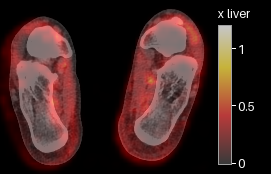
[18F]FDG PET/CT, transverse slice; fused image.
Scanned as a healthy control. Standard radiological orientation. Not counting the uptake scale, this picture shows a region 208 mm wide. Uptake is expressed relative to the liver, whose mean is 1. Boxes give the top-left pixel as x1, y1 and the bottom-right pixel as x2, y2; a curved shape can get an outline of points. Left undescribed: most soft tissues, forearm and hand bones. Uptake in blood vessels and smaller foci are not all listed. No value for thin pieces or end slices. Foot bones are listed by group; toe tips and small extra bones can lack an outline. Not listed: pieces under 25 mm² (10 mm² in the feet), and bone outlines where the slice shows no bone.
Ankle or foot level.
Left tarsal bones, x1=135 y1=17 x2=196 y2=145, mean uptake 0.1 times the liver's. Right tarsal bones, x1=16 y1=26 x2=71 y2=152, mean uptake 0.1 times the liver's.